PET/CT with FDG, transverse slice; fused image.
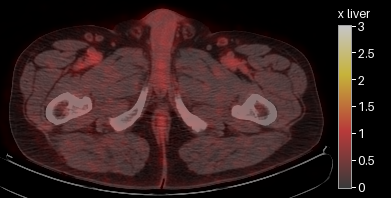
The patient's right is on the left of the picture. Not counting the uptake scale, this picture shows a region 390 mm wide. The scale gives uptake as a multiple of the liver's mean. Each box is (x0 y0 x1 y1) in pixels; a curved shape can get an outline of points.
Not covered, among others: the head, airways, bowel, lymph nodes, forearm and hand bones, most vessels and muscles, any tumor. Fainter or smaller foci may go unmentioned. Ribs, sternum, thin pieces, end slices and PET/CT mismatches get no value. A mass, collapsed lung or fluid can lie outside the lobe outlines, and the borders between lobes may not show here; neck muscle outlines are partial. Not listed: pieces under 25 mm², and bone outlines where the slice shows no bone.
Pelvis.
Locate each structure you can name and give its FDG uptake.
On this slice:
- Left gluteus maximus: (181 133 283 172); mean uptake 0.2 times the liver's
- Right gluteus maximus: (52 134 147 172); mean uptake 0.3 times the liver's
- Left inferior pubic (ischiopubic) ramus and ischium: outline 176,95 191,114 206,124 203,129 196,131 183,120 176,106
- Right inferior pubic (ischiopubic) ramus and ischium: outline 144,87 147,91 138,117 126,128 114,129 110,119 131,109; mean uptake 0.2 times the liver's
- Left femur: (232 94 276 125); mean uptake 0.3 times the liver's
- Right femur: (46 92 91 124); mean uptake 0.3 times the liver's